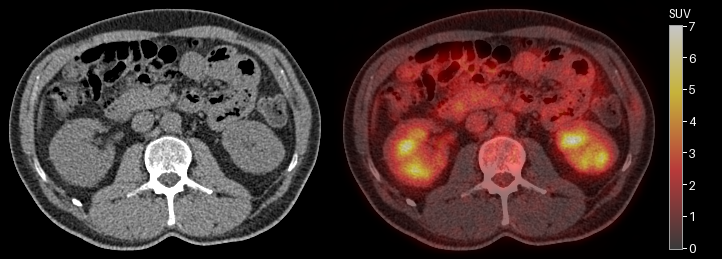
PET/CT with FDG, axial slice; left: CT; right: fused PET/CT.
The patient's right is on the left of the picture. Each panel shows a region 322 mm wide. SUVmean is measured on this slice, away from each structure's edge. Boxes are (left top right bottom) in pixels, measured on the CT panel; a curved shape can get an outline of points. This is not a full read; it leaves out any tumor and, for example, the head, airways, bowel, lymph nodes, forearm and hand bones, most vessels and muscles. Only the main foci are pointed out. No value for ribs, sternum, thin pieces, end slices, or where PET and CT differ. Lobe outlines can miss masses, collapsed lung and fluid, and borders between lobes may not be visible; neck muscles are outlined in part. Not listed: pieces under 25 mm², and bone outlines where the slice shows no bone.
Abdomen.
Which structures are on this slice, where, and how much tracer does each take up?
| Structure | Location | Uptake |
|---|---|---|
| left kidney | (223 121 283 173) | mean SUV 3.8 |
| right kidney | (49 118 114 185) | mean SUV 3.4 |
| liver | (39 103 42 117) | - |
| pancreas | (124 87 165 108) | mean SUV 2.6 |
| aorta | (160 112 180 131) | mean SUV 2.1 |
| IVC | (132 110 152 131) | mean SUV 2.1 |
| left paraspinal muscles | (176 192 246 233) | mean SUV 0.6 |
| right paraspinal muscles | (93 197 166 236) | mean SUV 0.6 |
| left psoas muscle | (190 140 220 180) | mean SUV 0.6 |
| right psoas muscle | (116 146 142 185) | mean SUV 0.6 |
| vertebra | outline 161,137 177,138 188,146 191,160 185,170 186,177 211,191 207,193 202,188 184,183 182,190 172,195 172,223 169,223 167,195 156,193 154,188 140,190 150,180 144,160 147,146 | mean SUV 2.1 |
| right ribs | (35 158 45 179) and (72 198 80 205) | - |
| left rib | (289 154 297 169) | - |
Increased uptake in or close to the left kidney lies at (228 134 251 146), (247 156 254 165) and (260 152 272 164); highest among them: SUV up to 6.9 here. Increased uptake in or close to the right kidney lies at (65 139 80 154) and (73 163 92 175); brightest of these: SUV up to 6.4 here.